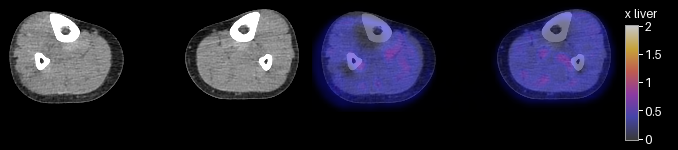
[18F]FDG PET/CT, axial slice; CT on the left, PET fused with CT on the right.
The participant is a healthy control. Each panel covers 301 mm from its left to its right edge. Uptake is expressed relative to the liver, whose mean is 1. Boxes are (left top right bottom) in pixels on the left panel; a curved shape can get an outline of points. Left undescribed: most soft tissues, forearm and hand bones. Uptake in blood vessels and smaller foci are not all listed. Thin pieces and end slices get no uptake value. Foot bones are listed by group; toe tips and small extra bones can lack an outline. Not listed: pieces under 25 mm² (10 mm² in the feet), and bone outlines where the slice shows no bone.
The slice passes through the lower legs.
On this slice:
Left fibula: (259 54 272 70)
Right fibula: (35 52 49 69)
Left tibia: (230 12 259 42); mean uptake 0.2 times the liver's
Right tibia: (49 13 79 42); mean uptake 0.2 times the liver's